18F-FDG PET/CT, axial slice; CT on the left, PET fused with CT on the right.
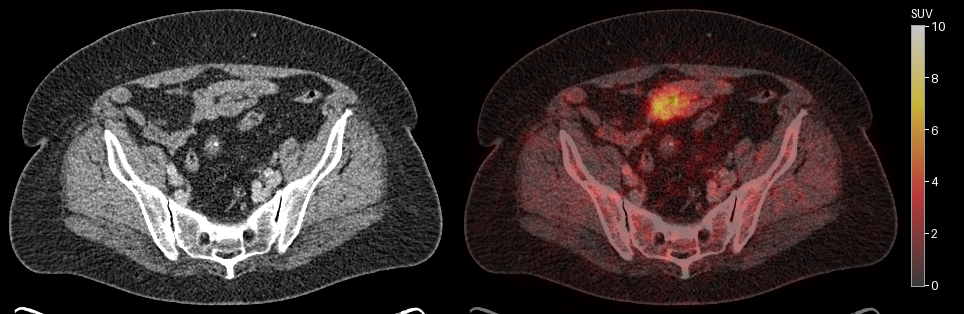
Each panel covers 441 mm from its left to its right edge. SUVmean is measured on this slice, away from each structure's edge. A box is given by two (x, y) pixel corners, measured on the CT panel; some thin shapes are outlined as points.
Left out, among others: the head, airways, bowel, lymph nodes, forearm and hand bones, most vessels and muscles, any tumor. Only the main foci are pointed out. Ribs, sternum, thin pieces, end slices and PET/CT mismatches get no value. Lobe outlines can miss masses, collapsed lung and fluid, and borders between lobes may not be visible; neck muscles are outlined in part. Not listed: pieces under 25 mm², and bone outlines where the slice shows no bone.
The slice passes through the pelvis.
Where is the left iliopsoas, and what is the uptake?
At (279, 113)-(339, 179); SUVmean about 1.1.
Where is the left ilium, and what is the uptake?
Outline (346, 110) (351, 114) (343, 129) (339, 161) (315, 185) (299, 232) (283, 252) (277, 229) (281, 193) (290, 182) (305, 176) (320, 161) (336, 122); SUVmean about 1.9.
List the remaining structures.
Right deep back muscles: (194, 260)-(222, 275); SUVmean about 0.8
Sacrum: (169, 198)-(279, 276); SUVmean about 1.7
Right ilium: outline (105, 130) (116, 136) (131, 169) (165, 198) (177, 253) (174, 260) (167, 258) (152, 238) (134, 193) (112, 172); SUVmean about 1.8
Right iliopsoas: (108, 122)-(164, 185); SUVmean about 1.0
Left iliac artery: (265, 168)-(272, 176)
Right gluteus maximus: outline (68, 217) (81, 217) (127, 229) (161, 256) (164, 267) (149, 269) (110, 245) (79, 235) (66, 225); SUVmean about 0.7
Right iliac vein: (169, 173)-(181, 185)
Right gluteus minimus: outline (92, 133) (101, 137) (108, 165) (128, 193) (103, 179) (99, 166) (89, 153) (88, 137); SUVmean about 1.0
Left gluteus maximus: outline (365, 211) (375, 214) (372, 224) (298, 264) (288, 261) (294, 248) (317, 226); SUVmean about 0.7
Right gluteus medius: (63, 142)-(144, 228); SUVmean about 1.0
Left iliac vein: (266, 171)-(281, 187)
Left deep back muscles: (240, 259)-(261, 270)
Right iliac artery: (166, 162)-(175, 175)
Left gluteus minimus: outline (348, 122) (358, 123) (361, 135) (341, 172) (322, 184) (320, 180) (339, 161) (343, 128); SUVmean about 1.0
Left gluteus medius: (306, 131)-(382, 222); SUVmean about 1.3
Further areas of uptake in the abdomen or pelvis: (196, 89)-(234, 122); peak SUV 7.3 in this picture.